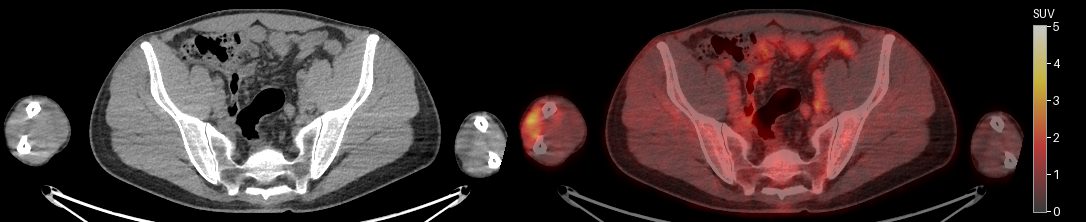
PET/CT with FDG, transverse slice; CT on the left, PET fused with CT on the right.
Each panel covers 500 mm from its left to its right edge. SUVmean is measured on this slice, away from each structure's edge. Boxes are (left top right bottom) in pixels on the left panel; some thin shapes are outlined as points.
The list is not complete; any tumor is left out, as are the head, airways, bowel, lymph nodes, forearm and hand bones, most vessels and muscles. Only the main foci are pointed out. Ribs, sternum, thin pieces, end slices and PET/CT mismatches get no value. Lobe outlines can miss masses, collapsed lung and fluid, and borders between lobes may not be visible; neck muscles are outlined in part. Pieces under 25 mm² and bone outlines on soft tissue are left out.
Pelvis.
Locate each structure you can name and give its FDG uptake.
Structures:
- Left iliac artery: (297 70 304 78)
- Right iliac artery: (214 78 222 87)
- Left iliac vein: (299 90 313 109)
- Right iliac vein: (213 90 224 109)
- Right paraspinal muscles: (239 193 258 200)
- Left gluteus maximus: outline 397,128 405,128 410,134 408,145 400,153 334,190 315,193 350,154; mean SUV 0.7
- Right gluteus maximus: outline 114,132 135,137 176,159 208,183 221,198 198,194 130,163 114,147; mean SUV 0.7
- Left gluteus medius: outline 394,54 402,59 409,72 413,96 411,112 345,147 346,137 354,124 383,94; mean SUV 0.8
- Right gluteus medius: outline 125,61 132,64 133,90 137,99 155,120 177,136 184,150 182,155 111,123 108,109 114,75; mean SUV 0.9
- Left gluteus minimus: (359 44 392 111); mean SUV 0.7
- Right gluteus minimus: outline 138,52 144,60 148,90 171,124 151,112 137,94 133,59; mean SUV 0.9
- Left iliopsoas muscle: (301 36 366 110); mean SUV 0.6
- Right iliopsoas muscle: (157 47 213 116); mean SUV 0.6
- Left iliac bone: outline 372,34 378,39 370,92 347,121 332,160 314,178 320,118 343,106 354,94 362,75 367,41; mean SUV 1.2
- Right iliac bone: outline 144,42 153,51 167,94 185,113 204,124 214,164 214,182 207,180 194,166 179,126 154,99 148,63 141,47; mean SUV 1.1
- Sacrum: (206 120 320 194) and (246 186 291 198); mean SUV 1.2